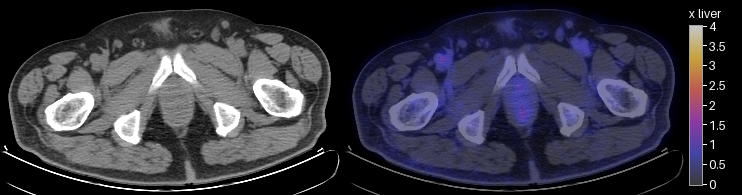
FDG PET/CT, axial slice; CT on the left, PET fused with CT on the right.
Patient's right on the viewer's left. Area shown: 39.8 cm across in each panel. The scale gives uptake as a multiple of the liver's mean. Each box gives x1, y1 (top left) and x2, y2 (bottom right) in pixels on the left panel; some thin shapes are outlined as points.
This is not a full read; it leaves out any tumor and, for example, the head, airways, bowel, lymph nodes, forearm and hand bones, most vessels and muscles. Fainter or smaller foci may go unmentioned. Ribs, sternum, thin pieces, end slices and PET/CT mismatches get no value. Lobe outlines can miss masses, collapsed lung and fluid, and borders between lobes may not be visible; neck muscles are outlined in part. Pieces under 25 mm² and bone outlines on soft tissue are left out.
The slice passes through the pelvis.
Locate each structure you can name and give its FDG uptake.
Structures:
Right femoral artery: x1=91 y1=54 x2=97 y2=60
Left gluteus maximus: x1=204 y1=122 x2=307 y2=164; mean uptake 0.2 times the liver's
Right gluteus maximus: x1=46 y1=135 x2=168 y2=172; mean uptake 0.2 times the liver's
Left iliopsoas: x1=249 y1=50 x2=274 y2=74; mean uptake 0.2 times the liver's
Right iliopsoas: x1=67 y1=68 x2=90 y2=89; mean uptake 0.3 times the liver's
Left ischium: x1=214 y1=102 x2=239 y2=136; mean uptake 0.4 times the liver's
Left pubic bone: x1=173 y1=53 x2=197 y2=86; mean uptake 0.4 times the liver's
Right ischium: x1=114 y1=111 x2=139 y2=143; mean uptake 0.5 times the liver's
Right pubic bone: x1=150 y1=56 x2=171 y2=91
Left femur: x1=253 y1=78 x2=302 y2=116; mean uptake 0.4 times the liver's
Right femur: x1=45 y1=92 x2=93 y2=130; mean uptake 0.5 times the liver's